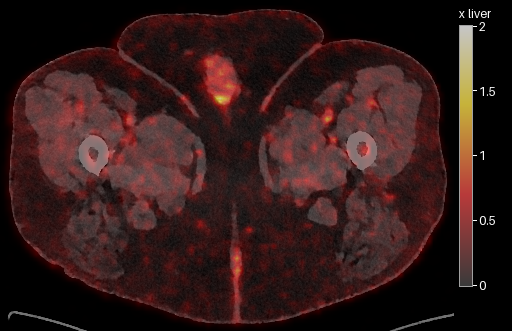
[18F]FDG PET/CT, axial view; fused image.
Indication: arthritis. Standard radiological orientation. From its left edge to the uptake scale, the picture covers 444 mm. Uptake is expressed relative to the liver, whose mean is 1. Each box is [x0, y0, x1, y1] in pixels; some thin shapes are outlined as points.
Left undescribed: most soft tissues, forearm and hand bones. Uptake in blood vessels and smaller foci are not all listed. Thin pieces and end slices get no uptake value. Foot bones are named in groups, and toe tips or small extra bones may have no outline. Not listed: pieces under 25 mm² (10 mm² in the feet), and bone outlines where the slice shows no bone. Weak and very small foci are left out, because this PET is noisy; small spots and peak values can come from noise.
Thigh level.
Left gluteus maximus: [351, 217, 393, 261]. Right gluteus maximus: [72, 210, 111, 267]. Left femur: [347, 130, 376, 169]. The right femur is at [78, 135, 108, 174].
Focal uptake between the thighs, at [213, 94, 230, 106]: up to 1.7 x liver.